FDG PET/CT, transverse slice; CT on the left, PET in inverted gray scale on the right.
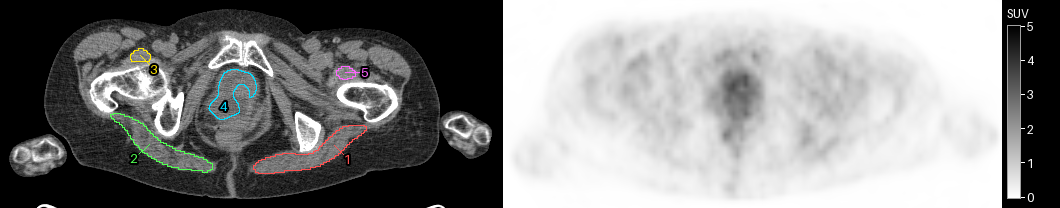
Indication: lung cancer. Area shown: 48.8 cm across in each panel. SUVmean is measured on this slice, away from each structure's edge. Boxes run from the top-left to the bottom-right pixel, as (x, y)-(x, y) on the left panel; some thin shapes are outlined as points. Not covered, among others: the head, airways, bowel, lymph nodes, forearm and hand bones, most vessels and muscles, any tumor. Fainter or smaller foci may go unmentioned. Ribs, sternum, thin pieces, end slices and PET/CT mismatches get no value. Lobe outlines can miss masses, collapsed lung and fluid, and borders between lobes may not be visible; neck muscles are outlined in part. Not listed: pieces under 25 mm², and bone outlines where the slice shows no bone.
Pelvic level.
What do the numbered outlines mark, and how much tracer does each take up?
1: left gluteus maximus, mean SUV 0.8
2: right gluteus maximus, mean SUV 0.7
3: right iliopsoas muscle
4: bladder, SUV up to 3.5 here
5: left iliopsoas muscle
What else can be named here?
Right femoral artery: (153, 40)-(163, 50)
Right femoral vein: (165, 43)-(170, 49)
Left ischium: (295, 113)-(320, 152); mean SUV 1.3
Left pubis: (244, 40)-(272, 76); mean SUV 1.4
Right ischium: (153, 93)-(183, 136); mean SUV 1.0
Right pubis: (208, 36)-(241, 69); mean SUV 1.5
Left femur: (336, 82)-(397, 122); mean SUV 0.7
Right femur: (89, 65)-(167, 111); mean SUV 1.0